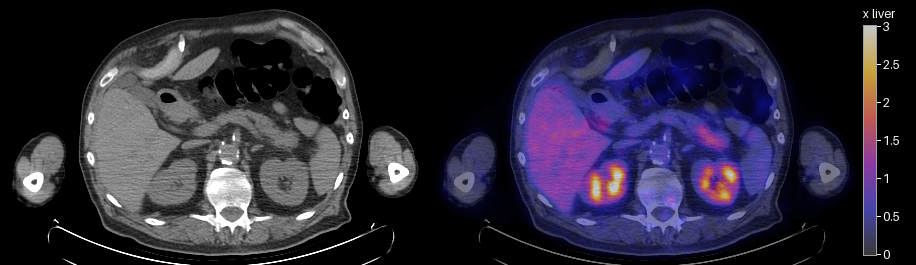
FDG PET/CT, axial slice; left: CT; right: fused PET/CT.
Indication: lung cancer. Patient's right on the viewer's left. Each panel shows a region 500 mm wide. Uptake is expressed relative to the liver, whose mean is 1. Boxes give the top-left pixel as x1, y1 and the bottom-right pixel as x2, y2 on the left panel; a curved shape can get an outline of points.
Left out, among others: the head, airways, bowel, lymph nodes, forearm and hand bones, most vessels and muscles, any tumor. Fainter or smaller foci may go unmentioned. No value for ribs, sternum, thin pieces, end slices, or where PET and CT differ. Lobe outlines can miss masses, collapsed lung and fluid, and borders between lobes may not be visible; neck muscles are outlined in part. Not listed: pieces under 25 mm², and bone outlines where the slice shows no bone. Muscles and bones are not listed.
Abdomen.
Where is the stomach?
At x1=163 y1=91 x2=192 y2=113.
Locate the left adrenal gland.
At x1=251 y1=144 x2=263 y2=151.
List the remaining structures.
Pancreas: outline 232,110 258,112 272,120 280,130 295,131 299,139 297,145 290,150 275,146 269,137 257,132 255,121 249,118 232,118 223,124 212,122 216,116; mean uptake 1.1 times the liver's
Left kidney: x1=260 y1=158 x2=308 y2=205; mean uptake 1.6 times the liver's
Right kidney: x1=147 y1=158 x2=196 y2=205; mean uptake 2.1 times the liver's
Portal and splenic vein: x1=193 y1=123 x2=218 y2=136 and x1=230 y1=119 x2=259 y2=137
Spleen: x1=310 y1=129 x2=341 y2=195; mean uptake 0.6 times the liver's
Liver: x1=93 y1=88 x2=179 y2=210 and x1=177 y1=48 x2=219 y2=78; mean uptake on this slice 1.1 times the whole liver's mean
Gallbladder: x1=118 y1=74 x2=156 y2=106; mean uptake 0.5 times the liver's
Inferior vena cava: x1=183 y1=140 x2=203 y2=147
Aorta: x1=219 y1=144 x2=238 y2=164; mean uptake 0.7 times the liver's
On PET there is increased uptake at x1=271 y1=179 x2=277 y2=188, x1=288 y1=183 x2=298 y2=199 and x1=293 y1=167 x2=304 y2=182, in or next to the left kidney (highest among them: peak above 3 times the liver's mean, the top of the scale). Increased uptake in or close to the right kidney lies at x1=160 y1=175 x2=169 y2=199 and x1=176 y1=167 x2=192 y2=195; brightest of these: peak above 3 times the liver's mean, the top of the scale.